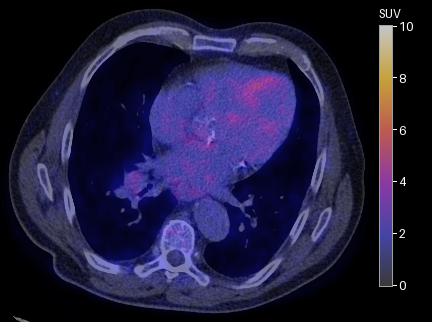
FDG PET/CT, transverse slice; fused image.
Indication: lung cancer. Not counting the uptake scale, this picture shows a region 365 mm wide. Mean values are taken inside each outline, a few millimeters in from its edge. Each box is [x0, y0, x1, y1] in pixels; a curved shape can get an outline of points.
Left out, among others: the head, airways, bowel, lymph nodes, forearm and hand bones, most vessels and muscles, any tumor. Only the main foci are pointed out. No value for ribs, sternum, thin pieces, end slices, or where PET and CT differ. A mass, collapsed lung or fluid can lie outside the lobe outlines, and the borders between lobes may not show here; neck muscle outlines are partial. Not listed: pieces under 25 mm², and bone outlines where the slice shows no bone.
Chest.
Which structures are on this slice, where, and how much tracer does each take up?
[{"structure": "lower lobe of the left lung", "location": "[206, 164, 311, 277]", "uptake": "mean SUV 0.9"}, {"structure": "lower lobe of the right lung", "location": "[69, 143, 175, 260]", "uptake": "mean SUV 0.9"}, {"structure": "middle lobe of the right lung", "location": "[72, 42, 188, 163]", "uptake": "mean SUV 0.6"}, {"structure": "upper lobe of the left lung", "location": "outline 289,61 308,79 319,104 312,171 297,163 286,163 263,177 249,180 247,178 284,145 295,120 298,95", "uptake": "mean SUV 0.7"}, {"structure": "heart muscle", "location": "outline 266,75 282,75 291,81 296,89 296,114 282,145 266,162 243,166 241,161 265,149 280,129 289,105 286,87 277,82 264,83 229,117 215,112 246,84", "uptake": "mean SUV 2.6"}, {"structure": "left atrium", "location": "[167, 139, 239, 186]", "uptake": "mean SUV 2.3"}, {"structure": "right atrium", "location": "[149, 87, 192, 143]", "uptake": "mean SUV 2.2"}, {"structure": "left ventricle", "location": "[212, 83, 288, 162]", "uptake": "mean SUV 2.6"}, {"structure": "right ventricle", "location": "[181, 62, 268, 111]", "uptake": "mean SUV 2.1"}, {"structure": "aorta", "location": "[195, 199, 229, 242]", "uptake": "mean SUV 1.8"}, {"structure": "left paraspinal muscles", "location": "[173, 276, 219, 300]", "uptake": "mean SUV 1.1"}, {"structure": "right paraspinal muscles", "location": "[123, 272, 163, 291]", "uptake": "mean SUV 1.0"}, {"structure": "left scapula", "location": "[312, 208, 331, 241]"}, {"structure": "right scapula", "location": "[37, 164, 51, 199]"}, {"structure": "sternum", "location": "[192, 36, 235, 51]"}, {"structure": "vertebrae (parts of two levels)", "location": "outline 175,219 185,221 192,229 194,240 189,260 208,278 206,285 201,285 186,271 158,268 146,275 138,274 144,264 161,255 164,227 and [166, 272, 177, 277]", "uptake": "mean SUV 2.1"}, {"structure": "right ribs", "location": "outline 122,35 125,42 102,62 85,87 81,89 85,75 94,61 and [62, 124, 71, 162] and [65, 189, 74, 222] and [154, 247, 158, 255] and [86, 251, 122, 272] and [133, 265, 141, 273]"}, {"structure": "left ribs", "location": "outline 305,57 321,90 321,105 312,83 301,71 300,67 and [311, 152, 325, 192] and [289, 208, 307, 244] and outline 277,259 279,259 278,264 261,282 238,288 232,286 252,278"}]